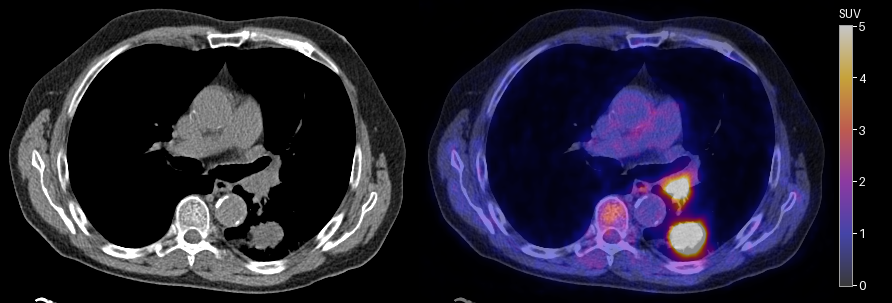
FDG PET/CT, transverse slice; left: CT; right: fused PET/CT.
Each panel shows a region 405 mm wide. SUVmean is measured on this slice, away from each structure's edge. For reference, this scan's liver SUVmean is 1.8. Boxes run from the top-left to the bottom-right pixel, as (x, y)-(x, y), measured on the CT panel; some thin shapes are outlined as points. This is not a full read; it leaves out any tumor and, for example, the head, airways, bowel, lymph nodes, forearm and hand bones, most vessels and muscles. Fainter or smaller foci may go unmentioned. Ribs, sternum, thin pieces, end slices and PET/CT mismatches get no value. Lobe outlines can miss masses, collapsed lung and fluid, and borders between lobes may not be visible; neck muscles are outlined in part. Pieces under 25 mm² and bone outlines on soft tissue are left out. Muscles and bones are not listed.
Chest.
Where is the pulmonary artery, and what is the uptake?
At (180, 99)-(262, 156) and (258, 166)-(279, 191); SUVmean about 1.2, below the liver.
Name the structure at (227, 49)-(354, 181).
Left upper lobe, SUVmean about 0.3, well below the liver.
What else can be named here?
Right lower lobe: (77, 169)-(213, 247); SUVmean about 0.3, well below the liver
Right upper lobe: (67, 45)-(226, 194); SUVmean about 0.3, well below the liver
Left lower lobe: (260, 171)-(350, 248) and outline (243, 198) (247, 199) (257, 217) (251, 221) (244, 235) (227, 239) (224, 235) (226, 229) (236, 228) (241, 223) (243, 224) (249, 213) (246, 200) and (244, 249)-(259, 260) and (234, 186)-(239, 193); SUVmean about 0.4, well below the liver
Aorta: (194, 88)-(231, 128) and (215, 194)-(246, 227); SUVmean about 1.2, below the liver
There is a focus of increased uptake in the left lung field, in or next to the left lower lobe (peak over SUV 5, where the scale ends), at (248, 219)-(288, 259). Focal uptake in the chest, left of the midline, next to the left lower lobe and the pulmonary artery, at (241, 177)-(273, 210): peak over SUV 5, where the scale ends.